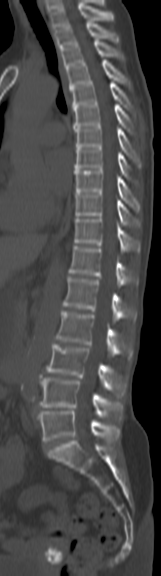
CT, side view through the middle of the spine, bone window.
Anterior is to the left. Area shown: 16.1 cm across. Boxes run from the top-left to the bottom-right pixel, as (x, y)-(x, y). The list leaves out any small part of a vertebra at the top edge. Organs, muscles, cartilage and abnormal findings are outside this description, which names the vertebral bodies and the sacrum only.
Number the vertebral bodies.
The vertebral bodies shown are:
C7: (46, 0)-(61, 8) (cut by the top edge)
T1: (52, 12)-(66, 26)
T2: (56, 27)-(74, 44)
T3: (61, 47)-(81, 65)
T4: (67, 66)-(89, 86)
T5: (73, 84)-(95, 104)
T6: (75, 105)-(100, 125)
T7: (78, 129)-(100, 146)
T8: (76, 150)-(100, 167)
T9: (76, 171)-(102, 191)
T10: (76, 195)-(100, 215)
T11: (75, 219)-(101, 242)
T12: (70, 247)-(100, 274)
L1: (65, 279)-(98, 308)
L2: (59, 312)-(94, 342)
L3: (49, 346)-(87, 374)
L4: (43, 378)-(78, 407)
L5: (39, 411)-(74, 439)
Sacrum and coccyx: (46, 438)-(133, 566)